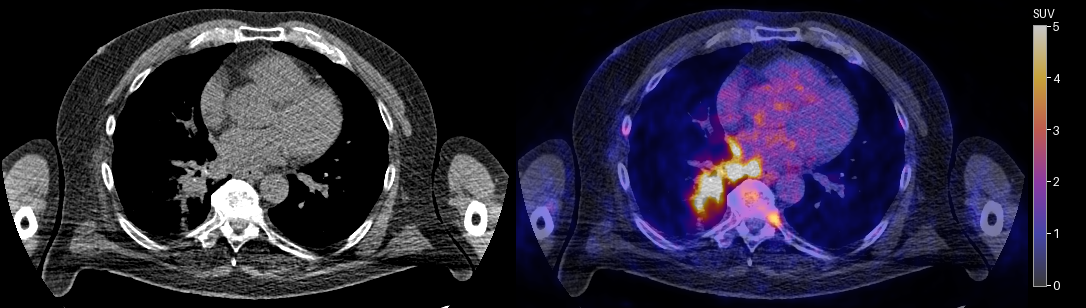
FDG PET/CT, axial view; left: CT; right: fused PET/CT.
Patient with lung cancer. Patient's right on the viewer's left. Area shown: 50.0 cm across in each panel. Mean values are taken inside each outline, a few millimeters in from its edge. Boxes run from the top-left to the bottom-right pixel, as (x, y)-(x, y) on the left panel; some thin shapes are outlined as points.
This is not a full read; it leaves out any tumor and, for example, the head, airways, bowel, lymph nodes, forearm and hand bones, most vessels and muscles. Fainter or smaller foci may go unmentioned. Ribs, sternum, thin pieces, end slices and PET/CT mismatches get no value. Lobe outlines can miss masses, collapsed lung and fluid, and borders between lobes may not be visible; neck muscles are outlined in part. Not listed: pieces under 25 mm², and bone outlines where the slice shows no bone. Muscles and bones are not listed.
The slice passes through the chest.
Left lower lobe (269, 161)-(387, 248): SUVmean 0.6. Right lower lobe, (112, 134)-(216, 234) and outline (208, 178) (217, 181) (227, 179) (210, 193) (205, 217) (191, 228) (188, 215) (192, 214) (188, 199) (200, 205) (203, 203) (209, 189) (205, 181), SUVmean 0.6. The right middle lobe is at (115, 52)-(222, 157), SUVmean 0.7. Left upper lobe outline (275, 43) (293, 44) (298, 49) (316, 52) (344, 67) (364, 84) (387, 131) (385, 165) (360, 165) (339, 160) (318, 162) (343, 130) (343, 103) (313, 65) (275, 48): SUVmean 0.5. The right upper lobe is at (201, 44)-(234, 57). Myocardium (275, 86)-(342, 154): SUVmean 1.4. Left atrium, (221, 126)-(291, 168), SUVmean 2.0. Right atrium (198, 72)-(227, 126): SUVmean 1.6. The left ventricle is at (280, 103)-(328, 142), SUVmean 1.4. The right ventricle is at (249, 55)-(310, 102), SUVmean 1.6. Aorta, (226, 86)-(267, 125) and (260, 174)-(288, 203), SUVmean 1.8.
Increased uptake in the chest, right of the midline, next to the right lower lobe and the left atrium covers (176, 137)-(245, 214) (peak above SUV 5, the top of the scale).